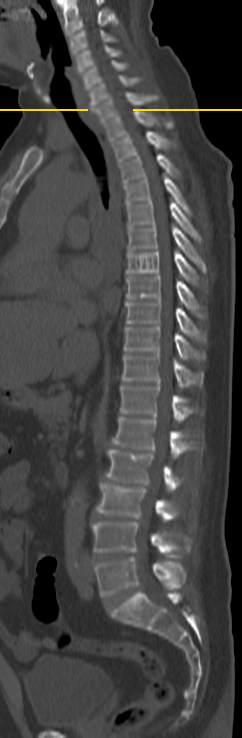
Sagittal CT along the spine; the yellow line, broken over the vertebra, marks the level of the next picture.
The line runs through the body of C7.
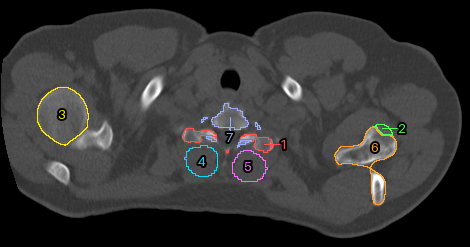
Axial CT, bone window.
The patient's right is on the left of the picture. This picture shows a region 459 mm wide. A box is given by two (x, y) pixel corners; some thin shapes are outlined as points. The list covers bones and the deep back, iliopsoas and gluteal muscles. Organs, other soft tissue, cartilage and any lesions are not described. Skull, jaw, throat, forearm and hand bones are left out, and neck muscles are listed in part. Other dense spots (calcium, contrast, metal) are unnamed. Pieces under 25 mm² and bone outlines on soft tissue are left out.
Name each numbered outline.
1: T1 vertebra
2: left humerus
3: right humerus
4: right deep back muscles
5: left deep back muscles
6: left scapula
7: C7 vertebra
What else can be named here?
Left clavicle: (283, 76)-(303, 102)
Right clavicle: (138, 76)-(162, 115)
Right scapula: (66, 119)-(112, 149) and (45, 161)-(69, 183)